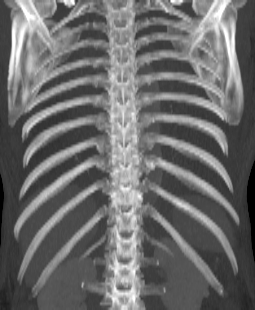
CT, coronal projection of the back half of the rib cage (maximum intensity).
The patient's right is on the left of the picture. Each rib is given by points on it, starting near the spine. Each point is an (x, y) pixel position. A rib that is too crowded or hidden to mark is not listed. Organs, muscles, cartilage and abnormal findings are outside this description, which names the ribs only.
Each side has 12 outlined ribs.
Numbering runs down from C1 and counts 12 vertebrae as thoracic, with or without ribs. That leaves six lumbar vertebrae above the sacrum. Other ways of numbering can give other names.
Right 3rd rib: (91, 25)
Right 4th rib: (93, 43) (73, 48)
Right 5th rib: (93, 62) (73, 65) (52, 74)
Right 6th rib: (93, 80) (72, 84) (52, 91)
Right 7th rib: (93, 99) (72, 103) (51, 110)
Right 8th rib: (93, 120) (72, 124) (52, 133)
Right 9th rib: (94, 142) (74, 150) (53, 160)
Right 10th rib: (95, 161) (74, 172) (54, 188)
Right 11th rib: (96, 185) (75, 200) (54, 218)
Right 12th rib: (96, 217) (74, 239) (52, 264)
Left 1st rib: (169, 4)
Left 2nd rib: (149, 6)
Left 3rd rib: (150, 21) (171, 23)
Left 4th rib: (151, 36) (171, 38)
Left 5th rib: (152, 56) (172, 54)
Left 6th rib: (152, 76) (173, 75) (193, 79)
Left 7th rib: (151, 98) (172, 96) (193, 99)
Left 8th rib: (151, 117) (172, 117) (193, 122)
Left 9th rib: (152, 139) (173, 143) (195, 152)
Left 10th rib: (153, 161) (175, 170) (196, 183)
Left 11th rib: (154, 187) (175, 200) (196, 213)
Left 12th rib: (154, 213) (175, 234) (194, 257)